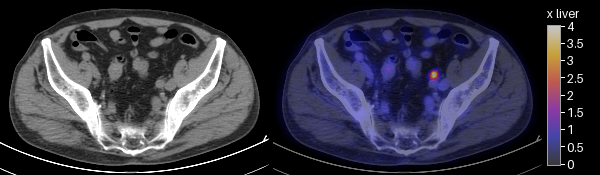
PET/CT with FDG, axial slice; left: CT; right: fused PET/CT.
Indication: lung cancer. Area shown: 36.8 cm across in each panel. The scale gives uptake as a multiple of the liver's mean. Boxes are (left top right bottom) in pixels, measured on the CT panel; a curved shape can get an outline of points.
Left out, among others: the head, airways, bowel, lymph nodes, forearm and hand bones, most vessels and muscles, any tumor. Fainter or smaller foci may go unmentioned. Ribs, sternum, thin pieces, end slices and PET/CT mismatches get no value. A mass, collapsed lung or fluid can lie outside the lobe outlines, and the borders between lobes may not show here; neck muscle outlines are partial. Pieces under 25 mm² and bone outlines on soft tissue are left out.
The slice passes through the pelvis.
Structures:
- Left external iliac artery: (156 80 163 86)
- Right external iliac artery: (82 53 89 60)
- Left external iliac vein: (164 79 174 90)
- Right iliac vein: (91 64 99 78)
- Left gluteus maximus: outline 241,111 245,114 244,118 231,131 178,151 168,150 176,140 194,127; mean uptake 0.3 times the liver's
- Right gluteus maximus: (22 116 96 151); mean uptake 0.3 times the liver's
- Left gluteus medius: outline 237,61 244,66 248,75 250,84 248,102 228,112 193,120 196,113 231,84; mean uptake 0.2 times the liver's
- Right gluteus medius: (16 62 70 117); mean uptake 0.3 times the liver's
- Left gluteus minimus: outline 226,49 236,57 229,81 218,94 200,104 199,100 216,85 220,78; mean uptake 0.2 times the liver's
- Right gluteus minimus: outline 38,52 47,80 68,106 53,99 40,86 33,65 33,59; mean uptake 0.3 times the liver's
- Left iliopsoas: (173 42 215 85); mean uptake 0.2 times the liver's
- Right iliopsoas: (55 48 91 85); mean uptake 0.4 times the liver's
- Left ilium: outline 217,38 222,39 225,45 216,82 181,120 170,138 167,129 170,103 180,89 204,72 216,49; mean uptake 0.5 times the liver's
- Right ilium: outline 46,38 63,73 89,92 98,122 96,132 90,130 69,102 51,85 41,43; mean uptake 0.6 times the liver's
- Sacrum: outline 97,112 104,133 113,141 116,142 121,138 121,127 141,129 144,138 150,141 159,134 165,120 170,139 161,148 151,147 135,154 124,152 116,147 105,149 97,138 99,127; mean uptake 0.4 times the liver's
There is also increased uptake at (157 71 164 78) (peak above 4 times the liver's mean, the top of the scale), outside the named organs.